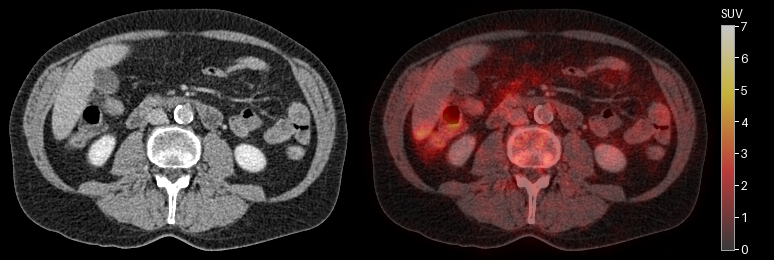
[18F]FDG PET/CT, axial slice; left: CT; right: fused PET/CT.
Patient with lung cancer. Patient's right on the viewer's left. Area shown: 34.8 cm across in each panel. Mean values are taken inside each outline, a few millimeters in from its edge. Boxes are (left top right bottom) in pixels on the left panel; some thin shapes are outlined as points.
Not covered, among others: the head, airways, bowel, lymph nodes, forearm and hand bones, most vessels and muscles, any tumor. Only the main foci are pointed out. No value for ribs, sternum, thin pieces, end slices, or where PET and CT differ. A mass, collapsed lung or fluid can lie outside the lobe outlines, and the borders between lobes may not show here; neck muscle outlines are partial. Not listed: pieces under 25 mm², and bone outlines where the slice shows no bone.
Abdominal level.
Gallbladder, (94 67 118 93), SUVmean 0.9. The left kidney is at (235 144 265 171). Right kidney at (89 135 114 165). Liver, outline 106,45 124,45 128,52 116,64 95,70 94,86 80,116 65,137 56,138 52,113 59,87 82,56, SUVmean 1.2. Aorta, (173 104 192 122), SUVmean 1.4. The inferior vena cava is at (147 109 166 123), SUVmean 1.6. Left deep back muscles (179 187 243 230): SUVmean 0.8. Right deep back muscles (102 187 166 226): SUVmean 0.7. Left psoas, (204 134 232 179), SUVmean 1.0. Right psoas, (112 134 143 177), SUVmean 0.9. Vertebra, (147 127 200 166) and outline 187,177 188,185 179,188 175,195 174,222 170,223 167,220 169,194 165,186 158,185 156,178 161,180 165,178 174,184 179,178, SUVmean 2.1.